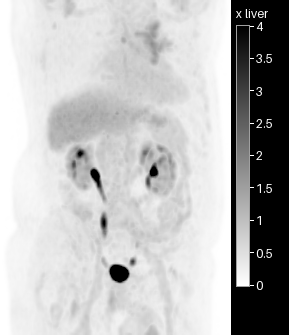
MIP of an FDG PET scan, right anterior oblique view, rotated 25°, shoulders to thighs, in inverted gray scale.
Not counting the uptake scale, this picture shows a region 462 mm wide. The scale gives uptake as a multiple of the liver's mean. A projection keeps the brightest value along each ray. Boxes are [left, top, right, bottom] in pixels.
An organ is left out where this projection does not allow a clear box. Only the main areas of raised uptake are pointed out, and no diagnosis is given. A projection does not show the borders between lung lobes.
Liver [45, 88, 156, 160]: around 1.1 on the scale as projected. Spleen, [138, 107, 191, 160], around 0.7 on the scale as projected. Left kidney [135, 137, 177, 198]: up to 3.0 x liver. The right kidney is at [64, 132, 101, 190], peak above the display maximum of 4 x liver. Bladder, [105, 264, 131, 283], peak above the display maximum of 4 x liver.
An area of increased uptake lies in the chest, left of the midline, covering [146, 34, 162, 62]; up to 1.8 x liver.
Further increased uptake at [99, 214, 108, 235] and [130, 259, 136, 265] (brightest of these: peak above the display maximum of 4 x liver) lies outside the named organs, though on this projection it may overlap them.